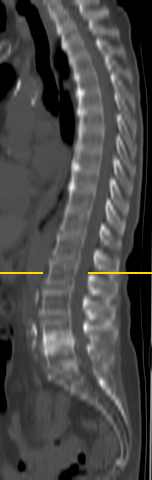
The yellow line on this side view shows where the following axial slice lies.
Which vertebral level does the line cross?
The line crosses the L2 vertebral body.
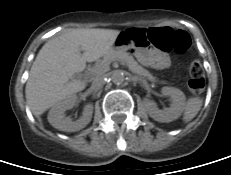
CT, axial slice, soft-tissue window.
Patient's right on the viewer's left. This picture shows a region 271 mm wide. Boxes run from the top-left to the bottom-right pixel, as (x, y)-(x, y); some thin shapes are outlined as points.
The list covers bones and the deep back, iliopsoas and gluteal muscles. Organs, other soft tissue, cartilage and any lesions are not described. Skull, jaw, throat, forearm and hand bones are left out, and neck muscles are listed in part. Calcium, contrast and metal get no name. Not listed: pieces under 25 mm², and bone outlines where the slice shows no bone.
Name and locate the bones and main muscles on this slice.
The part of L1 is at (117, 137)-(125, 149). The L2 vertebra is at (96, 90)-(143, 131). Left rib 11 at (206, 89)-(210, 104). Left rib 12: (169, 130)-(179, 134). The right rib 10 is at (22, 74)-(26, 82). The right rib 11 is at (26, 108)-(32, 121). Right rib 12 at (58, 134)-(66, 138). Left paraspinal muscles at (127, 127)-(167, 150). The right paraspinal muscles are at (72, 133)-(115, 154). The left psoas muscle is at (137, 99)-(145, 117). The right psoas muscle is at (94, 105)-(100, 120).